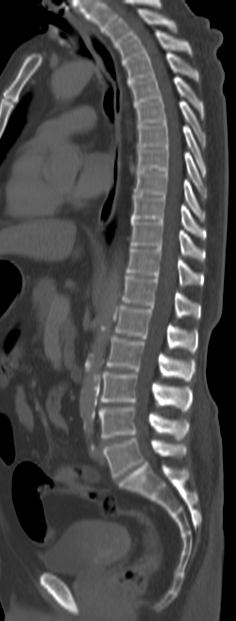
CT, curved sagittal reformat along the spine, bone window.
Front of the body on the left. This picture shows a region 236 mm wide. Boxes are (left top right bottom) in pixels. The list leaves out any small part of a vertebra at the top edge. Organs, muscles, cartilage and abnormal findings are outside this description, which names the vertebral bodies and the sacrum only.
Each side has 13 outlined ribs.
Numbering runs down from C1 and counts 12 vertebrae as thoracic, with or without ribs. That leaves six lumbar vertebrae above the sacrum. Such a spine can be numbered in other ways too.
The C7 vertebra is at (80 0 97 16) (cut by the top edge). The T1 vertebra is at (94 7 115 28). T2: (108 21 130 42). The T3 vertebra is at (120 39 141 59). T4 at (128 57 152 77). T5 at (131 79 160 101). T6: (137 102 164 122). T7: (139 126 167 146). The T8 vertebra is at (138 150 168 170). T9: (137 173 167 194). T10 at (134 197 164 218). T11 at (133 222 163 245). T12: (130 249 160 275). L1 at (124 276 157 305). L2 at (117 306 151 335). L3 at (108 339 143 368). L4 at (102 372 136 401). L5: (99 408 135 437). L6 at (105 440 141 474). Sacrum and coccyx: (119 462 202 611).